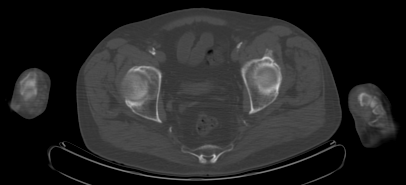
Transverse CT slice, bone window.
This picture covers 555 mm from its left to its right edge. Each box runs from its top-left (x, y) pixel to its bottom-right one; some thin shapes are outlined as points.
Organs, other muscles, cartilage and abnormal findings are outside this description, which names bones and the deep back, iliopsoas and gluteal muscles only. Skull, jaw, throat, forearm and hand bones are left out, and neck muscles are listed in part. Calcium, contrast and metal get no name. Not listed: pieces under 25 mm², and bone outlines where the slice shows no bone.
Pelvic level.
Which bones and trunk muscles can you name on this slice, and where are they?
Left iliac bone and acetabulum: (242, 50) to (281, 113). Right iliac bone and acetabulum at (125, 66) to (160, 122). Sacrum: (181, 144) to (232, 162). Left femur: (262, 75) to (268, 80). Right femur: (121, 75) to (148, 99). Left gluteus maximus at (233, 102) to (323, 157). Right gluteus maximus: (98, 118) to (184, 161). Left gluteus medius: (289, 54) to (318, 106). Right gluteus medius at (85, 69) to (113, 116). Left gluteus minimus at (280, 49) to (298, 98). Right gluteus minimus at outline (109, 72) (126, 109) (118, 104) (106, 86). Left iliopsoas muscle: (241, 32) to (279, 60). Right iliopsoas muscle at (118, 44) to (153, 65).